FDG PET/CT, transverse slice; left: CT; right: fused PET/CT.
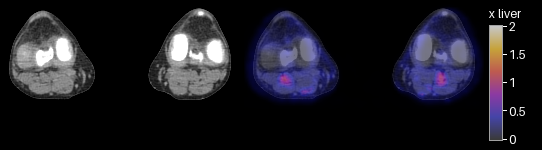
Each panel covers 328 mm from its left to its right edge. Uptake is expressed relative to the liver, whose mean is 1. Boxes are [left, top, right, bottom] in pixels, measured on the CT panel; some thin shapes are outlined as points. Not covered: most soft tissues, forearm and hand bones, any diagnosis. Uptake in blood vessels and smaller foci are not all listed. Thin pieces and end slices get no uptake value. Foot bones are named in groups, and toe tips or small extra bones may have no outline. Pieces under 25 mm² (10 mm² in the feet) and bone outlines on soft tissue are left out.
At or near the knees.
Structures:
Left femur: [169, 33, 188, 62] and [205, 39, 223, 64]; mean uptake 0.1 times the liver's
Right femur: [55, 36, 72, 63] and [22, 49, 28, 57]; mean uptake 0.2 times the liver's
Left patella: [198, 11, 203, 15]
Left tibia: [190, 52, 203, 62]
Right tibia: [31, 46, 53, 66]; mean uptake 0.2 times the liver's